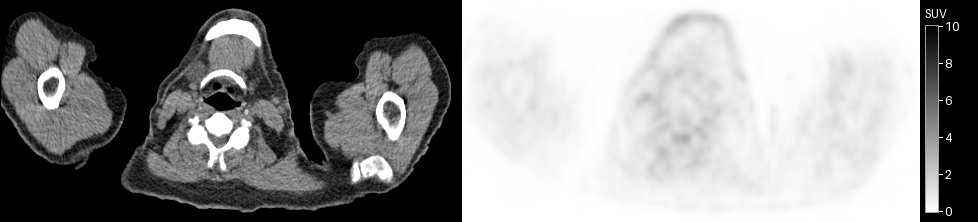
[18F]FDG PET/CT, axial slice; left: CT; right: PET, darker meaning more uptake.
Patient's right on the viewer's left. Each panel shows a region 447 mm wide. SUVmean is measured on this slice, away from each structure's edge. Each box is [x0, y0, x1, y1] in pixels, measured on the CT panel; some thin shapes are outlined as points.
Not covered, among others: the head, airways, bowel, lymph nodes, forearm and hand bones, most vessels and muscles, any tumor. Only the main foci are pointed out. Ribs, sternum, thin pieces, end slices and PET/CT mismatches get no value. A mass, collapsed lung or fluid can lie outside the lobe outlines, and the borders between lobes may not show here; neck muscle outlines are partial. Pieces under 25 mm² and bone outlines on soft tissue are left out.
Level of the middle cervical spine.
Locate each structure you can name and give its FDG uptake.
[{"structure": "left deep back muscles (part)", "location": "[229, 157, 243, 171]"}, {"structure": "left clavicle", "location": "[351, 163, 360, 182]"}, {"structure": "left humerus", "location": "[376, 92, 405, 141]", "uptake": "SUVmean about 0.7"}, {"structure": "right humerus", "location": "[38, 68, 64, 109]", "uptake": "SUVmean about 0.7"}, {"structure": "left scapula", "location": "[360, 156, 392, 181]", "uptake": "SUVmean about 0.6"}, {"structure": "cervical vertebrae (parts of two levels)", "location": "[206, 112, 231, 134] and [189, 117, 197, 123] and [243, 120, 250, 127] and outline 192,126 200,126 205,132 205,139 217,149 223,148 235,131 243,126 248,129 248,139 242,147 232,145 220,153 212,153 209,144 202,137 189,134 and [189, 135, 202, 142] and [208, 152, 217, 167] and [220, 155, 225, 170]", "uptake": "SUVmean about 1.7"}]